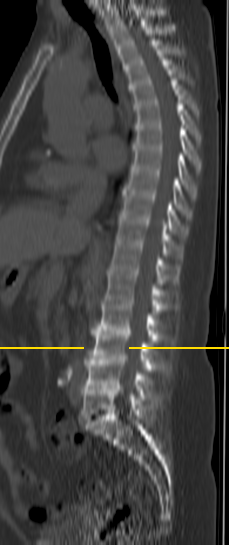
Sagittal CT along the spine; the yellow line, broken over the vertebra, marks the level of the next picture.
Level: L3.
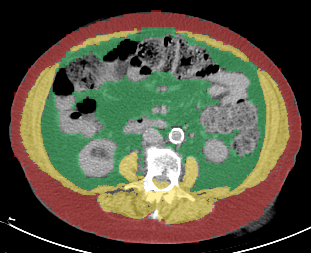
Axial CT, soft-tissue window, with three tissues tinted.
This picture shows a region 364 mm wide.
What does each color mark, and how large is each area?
Green: visceral fat, 196 cm²
Yellow: skeletal muscle, 136 cm²
Red: subcutaneous fat, 182 cm²